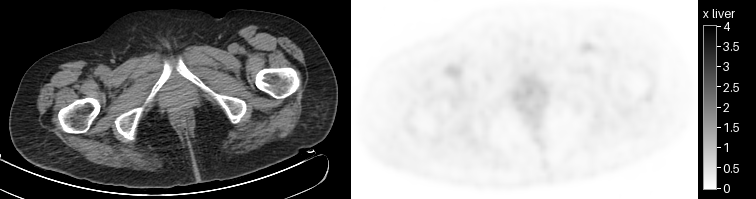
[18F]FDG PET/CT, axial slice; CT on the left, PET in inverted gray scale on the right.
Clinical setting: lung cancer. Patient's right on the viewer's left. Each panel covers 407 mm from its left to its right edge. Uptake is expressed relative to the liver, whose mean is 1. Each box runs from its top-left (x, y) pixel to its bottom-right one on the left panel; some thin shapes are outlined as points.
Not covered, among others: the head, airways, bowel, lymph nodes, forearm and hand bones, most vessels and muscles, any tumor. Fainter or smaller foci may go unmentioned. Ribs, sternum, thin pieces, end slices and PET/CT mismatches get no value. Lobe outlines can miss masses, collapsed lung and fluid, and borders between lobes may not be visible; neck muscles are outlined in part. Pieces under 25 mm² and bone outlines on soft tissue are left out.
Pelvic level.
On this slice:
Left gluteus maximus: (227, 103) to (299, 152); mean uptake 0.2 times the liver's
Right gluteus maximus: (66, 137) to (160, 170); mean uptake 0.2 times the liver's
Left iliopsoas: (248, 54) to (263, 70)
Right iliopsoas: (81, 79) to (97, 96); mean uptake 0.3 times the liver's
Left ischium and pubic bone: outline (180, 58) (186, 68) (214, 93) (245, 103) (245, 112) (237, 122) (232, 122) (215, 99) (176, 69); mean uptake 0.2 times the liver's
Right ischium: (115, 108) to (142, 140); mean uptake 0.2 times the liver's
Right pubic bone: outline (165, 62) (168, 62) (171, 67) (170, 73) (151, 100) (145, 102) (161, 76)
Left femur: (256, 68) to (298, 98); mean uptake 0.2 times the liver's
Right femur: (58, 97) to (99, 133); mean uptake 0.2 times the liver's